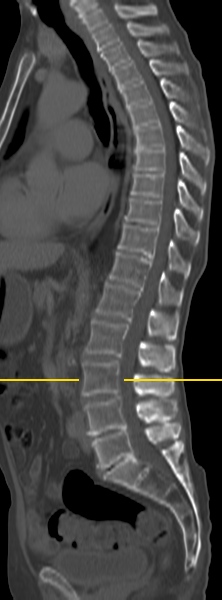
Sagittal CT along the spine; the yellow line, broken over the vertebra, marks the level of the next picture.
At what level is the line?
The line crosses the L3 vertebral body.
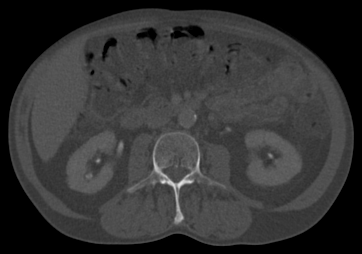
CT, axial slice, bone window.
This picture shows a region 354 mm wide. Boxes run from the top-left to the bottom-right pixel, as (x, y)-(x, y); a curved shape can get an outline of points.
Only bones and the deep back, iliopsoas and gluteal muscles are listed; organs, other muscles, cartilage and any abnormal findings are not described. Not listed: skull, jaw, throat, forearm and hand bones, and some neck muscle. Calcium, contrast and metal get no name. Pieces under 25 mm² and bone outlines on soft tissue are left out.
| Structure | Location |
|---|---|
| L3 vertebra | outline (170, 132) (182, 132) (194, 138) (199, 146) (199, 171) (223, 186) (197, 180) (181, 185) (177, 200) (183, 219) (179, 223) (175, 223) (175, 190) (168, 183) (146, 183) (129, 191) (153, 171) (152, 153) (156, 140) |
| left deep back muscles | (184, 190)-(248, 234) |
| right deep back muscles | (104, 192)-(172, 234) |
| left psoas | (206, 144)-(229, 180) |
| right psoas | (129, 135)-(149, 177) |